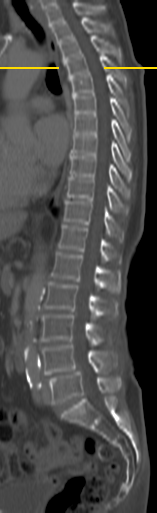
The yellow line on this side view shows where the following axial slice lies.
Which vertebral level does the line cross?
The line runs through the body of T4.
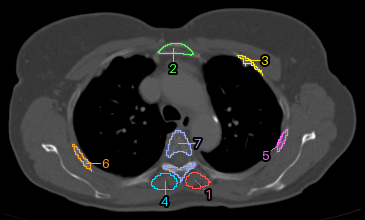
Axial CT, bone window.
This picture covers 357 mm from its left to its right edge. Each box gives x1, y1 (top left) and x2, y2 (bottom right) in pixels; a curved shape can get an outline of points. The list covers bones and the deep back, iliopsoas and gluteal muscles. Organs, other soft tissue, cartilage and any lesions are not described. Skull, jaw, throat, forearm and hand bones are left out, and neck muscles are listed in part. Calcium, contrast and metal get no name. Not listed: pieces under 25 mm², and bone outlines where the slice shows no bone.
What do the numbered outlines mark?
1: left paraspinal muscles
2: sternum
3: left rib 2
4: right paraspinal muscles
5: left rib 4
6: right rib 4
7: T4
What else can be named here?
Left rib 3: x1=280 y1=98 x2=288 y2=117
Left rib 5: x1=201 y1=165 x2=244 y2=178
Right rib 2: x1=101 y1=46 x2=139 y2=65
Right rib 3: x1=68 y1=90 x2=79 y2=118
Right rib 5: x1=123 y1=170 x2=154 y2=185
Left scapula: outline 310,132 314,132 315,137 304,143 297,160 282,176 281,181 284,185 278,189 271,187 249,193 252,188 263,187 274,181 296,158 302,136
Right scapula: outline 42,144 54,145 64,166 70,172 89,182 97,191 107,195 97,197 88,184 68,173 61,165 59,157 54,152 46,151